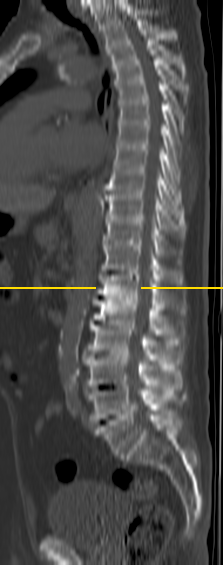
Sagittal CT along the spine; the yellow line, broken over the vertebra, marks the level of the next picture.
The line runs through the body of L1.
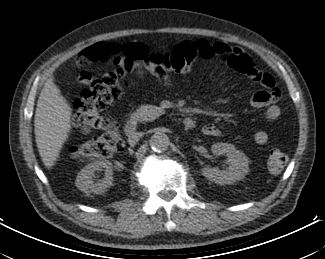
Transverse CT slice, soft-tissue window.
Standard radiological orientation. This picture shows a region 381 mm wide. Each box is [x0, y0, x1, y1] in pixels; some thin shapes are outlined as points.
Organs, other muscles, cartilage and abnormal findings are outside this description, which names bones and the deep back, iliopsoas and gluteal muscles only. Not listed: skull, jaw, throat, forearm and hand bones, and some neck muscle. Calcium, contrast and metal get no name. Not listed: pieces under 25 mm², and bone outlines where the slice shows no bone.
[{"structure": "L1 vertebra", "location": "[142, 159, 204, 213]"}, {"structure": "left 11th rib", "location": "[284, 161, 293, 178]"}, {"structure": "left 12th rib", "location": "[230, 203, 252, 210]"}, {"structure": "right 10th rib", "location": "[24, 110, 29, 116]"}, {"structure": "right 11th rib", "location": "[35, 166, 45, 182]"}, {"structure": "right 12th rib", "location": "[78, 205, 95, 211]"}, {"structure": "left deep back muscles", "location": "[174, 209, 232, 232]"}, {"structure": "right deep back muscles", "location": "[85, 211, 163, 234]"}]